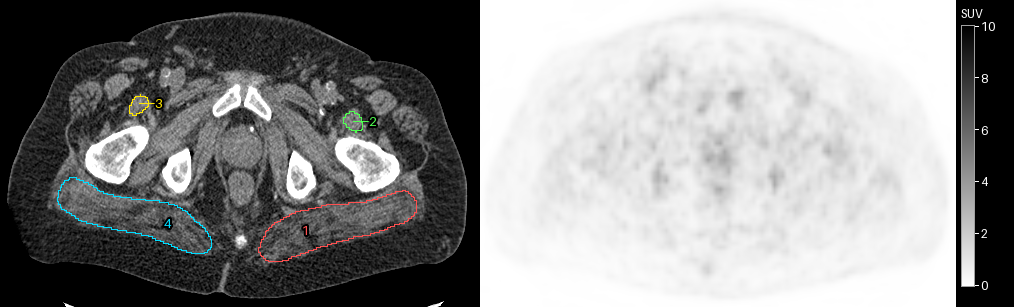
FDG PET/CT, axial slice; left: CT; right: PET, darker meaning more uptake.
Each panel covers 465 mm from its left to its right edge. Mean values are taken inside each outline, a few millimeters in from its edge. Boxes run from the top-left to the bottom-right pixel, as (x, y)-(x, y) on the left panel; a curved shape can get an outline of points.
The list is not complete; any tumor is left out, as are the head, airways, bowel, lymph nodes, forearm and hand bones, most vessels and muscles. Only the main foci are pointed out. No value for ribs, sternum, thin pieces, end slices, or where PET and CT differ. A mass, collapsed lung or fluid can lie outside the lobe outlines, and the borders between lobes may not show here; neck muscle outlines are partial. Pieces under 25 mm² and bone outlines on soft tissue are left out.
The slice passes through the pelvis.
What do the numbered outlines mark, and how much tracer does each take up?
1: left gluteus maximus, SUVmean 0.8
2: left iliopsoas, SUVmean 1.2
3: right iliopsoas, SUVmean 0.8
4: right gluteus maximus, SUVmean 0.8
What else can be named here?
Right femoral artery: (163, 71)-(168, 76)
Right femoral vein: (174, 73)-(180, 81)
Left ischium: (286, 151)-(314, 198); SUVmean 1.8
Left pubic bone: (245, 85)-(271, 119); SUVmean 2.3
Right ischium: (163, 148)-(190, 193); SUVmean 1.9
Right pubic bone: (212, 84)-(240, 116); SUVmean 2.0
Coccyx or lowest sacrum: (235, 234)-(245, 246)
Left femur: (336, 137)-(399, 191); SUVmean 1.4
Right femur: (85, 126)-(147, 183); SUVmean 1.3